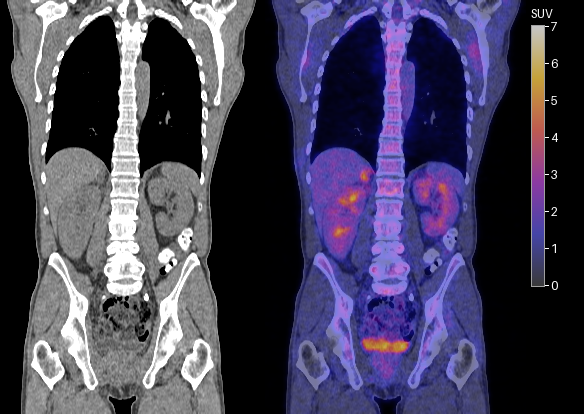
18F-FDG PET/CT, coronal reformat; CT on the left, PET fused with CT on the right.
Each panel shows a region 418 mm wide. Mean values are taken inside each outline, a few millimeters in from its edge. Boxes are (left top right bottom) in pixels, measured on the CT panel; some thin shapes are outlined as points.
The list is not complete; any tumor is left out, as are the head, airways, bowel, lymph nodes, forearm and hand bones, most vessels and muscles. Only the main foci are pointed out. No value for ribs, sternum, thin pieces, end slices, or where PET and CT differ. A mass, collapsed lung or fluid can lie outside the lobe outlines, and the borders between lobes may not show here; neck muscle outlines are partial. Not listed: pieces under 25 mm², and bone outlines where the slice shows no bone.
The plane lies in the back part of the trunk.
Outlined structures:
Right adrenal gland: (95 172 103 183)
Urinary bladder: (97 337 140 355); peak SUV 6.0 in this picture
Left kidney: (148 178 192 233); SUVmean 2.8, above the liver
Right kidney: (59 185 100 258); SUVmean 2.8, above the liver
Liver: (45 148 101 226); SUVmean 1.9
Left lower lobe: (139 66 201 175); SUVmean 0.6, well below the liver
Right lower lobe: (45 75 119 168); SUVmean 0.4, well below the liver
Left upper lobe: (142 19 199 91); SUVmean 0.5, well below the liver
Right upper lobe: (55 17 118 95); SUVmean 0.6, well below the liver
Spleen: (160 163 197 194); SUVmean 1.8, similar to the liver
Aorta: (135 62 149 125); SUVmean 1.7, similar to the liver
Left gluteus medius: (185 268 212 336); SUVmean 0.9
Right gluteus medius: (31 268 60 342); SUVmean 0.8
Left gluteus minimus: (177 290 195 336); SUVmean 1.4
Right gluteus minimus: outline 61,287 64,288 68,298 67,316 59,331 47,340 43,340 43,335 50,329 57,316 61,301; SUVmean 1.0
Left psoas: (139 189 157 274); SUVmean 0.8
Left iliopsoas: (156 264 181 299); SUVmean 0.9
Right psoas: (86 189 108 265); SUVmean 1.0
Right iliopsoas: (66 262 89 293); SUVmean 1.0
Left ilium, acetabulum and ischium: outline 190,253 195,253 198,265 187,275 177,296 176,314 181,328 181,338 177,341 165,364 156,371 151,387 145,387 142,378 152,364 161,321 160,303 176,286 182,274 185,260; SUVmean 1.6
Right ilium, acetabulum and ischium: outline 51,253 58,253 72,284 86,300 83,325 86,335 88,362 96,380 96,385 93,389 87,387 84,375 70,353 68,343 61,332 61,328 69,314 70,296 61,275 48,263; SUVmean 1.6
Sacrum: (106 281 141 295); SUVmean 2.2
Left clavicle: (182 0 193 5)
Right clavicle: (67 0 75 3)
Left femur: (181 339 212 389); SUVmean 0.6
Right femur: (31 339 63 389) and (62 337 71 347); SUVmean 0.6
Left humerus: (211 0 235 14); SUVmean 0.6
Right humerus: (29 0 43 5)
Left scapula: outline 194,0 204,4 208,2 216,13 224,15 219,30 223,65 218,104 214,102 219,79 213,37 207,24 199,18 195,18 192,14 190,6; SUVmean 1.3
Right scapula: outline 45,0 54,0 55,2 65,0 66,10 61,18 51,21 45,28 40,59 35,71 35,81 41,96 39,102 37,102 35,100 34,69 41,42 43,22 36,9; SUVmean 1.2
Vertebrae (parts of 17 levels): (108 0 113 1) and (117 0 127 6) and (136 0 144 8) and (117 7 125 18) and (138 7 153 18) and (120 22 141 36) and (122 37 139 51) and (122 51 137 65) and (120 66 135 80) and (119 79 135 91) and (119 94 135 106) and (117 109 135 121) and (115 122 137 138) and (112 139 137 154) and (111 157 138 175) and (110 178 138 196) and (109 199 137 218) and (108 219 135 239) and (106 242 137 259) and (103 260 143 280); SUVmean 2.3
Right ribs: outline 108,6 110,7 110,10 108,12 97,14 94,18 85,23 82,27 79,27 85,17 91,17 92,15 96,15 102,9 105,9 and (115 21 119 27) and (116 34 119 42) and (66 37 73 44) and (57 52 63 61) and (52 67 56 76) and (50 84 54 95) and (48 101 52 113) and (45 120 49 132) and (41 142 45 154) and (41 172 44 183) and (43 208 47 213)
Left ribs: outline 155,9 160,9 163,13 174,17 179,22 181,29 173,21 155,14 and (142 22 146 33) and (141 34 144 42) and (188 39 193 48) and (196 56 201 65) and (200 73 204 83) and (200 92 206 102) and (202 109 206 121) and (202 126 204 136) and (203 146 206 158) and (200 172 203 183) and (199 202 201 209)
Increased uptake in or close to the left kidney lies at (174 185 179 190); peak SUV 4.6 in this picture. Increased uptake in or close to the right kidney lies at (69 229 80 235), (75 199 80 203) and (83 193 91 201); highest among them: peak SUV 5.7 in this picture.
A focus of increased uptake lies over the right adrenal gland, at (96 172 101 179); peak SUV 5.1 in this picture. A focus of increased uptake lies in the chest, left of the midline, next to the left scapula, at (208 49 212 55); peak SUV 3.0 in this picture. There is a focus of increased uptake in the chest, left of the midline (peak SUV 2.8 in this picture), at (205 45 209 48).